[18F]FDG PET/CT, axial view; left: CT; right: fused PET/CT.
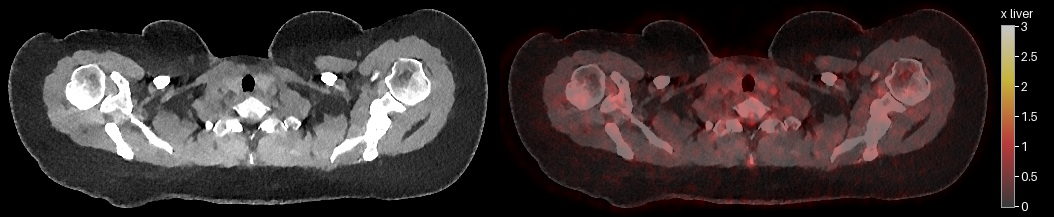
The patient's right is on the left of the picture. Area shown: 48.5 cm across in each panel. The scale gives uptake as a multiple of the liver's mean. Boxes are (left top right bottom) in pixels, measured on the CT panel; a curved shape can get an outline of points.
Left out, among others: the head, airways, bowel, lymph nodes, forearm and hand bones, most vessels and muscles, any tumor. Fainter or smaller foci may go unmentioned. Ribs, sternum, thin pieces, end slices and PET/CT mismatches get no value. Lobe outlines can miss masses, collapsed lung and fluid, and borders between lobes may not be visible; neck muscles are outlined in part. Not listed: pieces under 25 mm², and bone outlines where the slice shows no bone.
Lower neck and top of the chest.
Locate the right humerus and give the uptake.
At (65 63 104 110); mean uptake 0.3 times the liver's.
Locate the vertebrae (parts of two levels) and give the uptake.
At (234 98 267 119) and outline 268,118 278,120 285,130 282,133 266,130 261,132 253,141 253,166 251,166 251,144 245,132 252,135 and (214 120 239 134); mean uptake 0.5 times the liver's.
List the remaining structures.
Right thyroid lobe: (227 72 246 93)
Right deep back muscles: (216 135 246 160); mean uptake 0.3 times the liver's
Left scapula: outline 386,92 407,104 407,110 391,115 390,126 376,146 375,157 362,160 359,152 353,151 333,159 334,152 343,144 355,143 371,134 371,127 366,126 373,117 371,107; mean uptake 0.4 times the liver's
Left clavicle: (320 71 335 83)
Left thyroid lobe: (253 74 273 91); mean uptake 0.5 times the liver's
Left deep back muscles: (258 135 286 161); mean uptake 0.2 times the liver's
Left rib: (285 118 301 128)
Left humerus: (386 57 430 105); mean uptake 0.4 times the liver's
Right scapula: outline 113,72 118,72 126,81 130,116 143,126 147,135 166,143 170,153 148,145 127,120 122,120 120,126 135,156 130,160 118,153 118,144 105,131 105,123 110,117 98,114 99,103 105,95 117,95 121,91 111,79; mean uptake 0.5 times the liver's
Right clavicle: (154 74 172 88)
Right rib: (206 121 214 129)